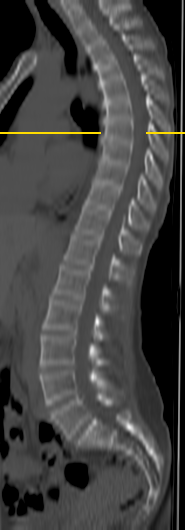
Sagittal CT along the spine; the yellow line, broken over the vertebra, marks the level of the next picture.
Level: T7.
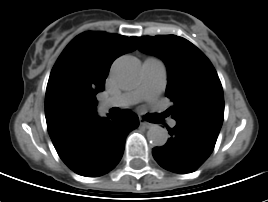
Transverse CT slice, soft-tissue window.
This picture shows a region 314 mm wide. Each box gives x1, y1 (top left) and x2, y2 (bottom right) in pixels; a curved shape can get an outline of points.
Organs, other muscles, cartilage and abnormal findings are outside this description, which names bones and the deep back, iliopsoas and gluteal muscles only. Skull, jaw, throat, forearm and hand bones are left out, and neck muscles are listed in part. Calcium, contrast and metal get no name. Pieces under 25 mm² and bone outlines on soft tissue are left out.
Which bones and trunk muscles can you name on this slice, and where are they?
T7 vertebra at outline 134,134 142,136 146,143 147,161 135,156 127,162 127,166 134,171 145,167 157,169 162,172 161,177 151,173 139,177 126,173 117,180 111,178 112,173 126,167 126,144. Left 3rd rib: x1=178 y1=31 x2=196 y2=44. The left 4th rib is at x1=218 y1=73 x2=225 y2=89. Left 5th rib: x1=224 y1=105 x2=228 y2=120. Left 6th rib: x1=214 y1=135 x2=221 y2=153. The left 7th rib is at x1=179 y1=172 x2=199 y2=179. Right 4th rib at x1=42 y1=74 x2=48 y2=92. The right 5th rib is at x1=41 y1=115 x2=45 y2=131. Right 6th rib at x1=49 y1=144 x2=58 y2=161. Right 7th rib: x1=74 y1=175 x2=97 y2=182. Sternum at x1=119 y1=25 x2=142 y2=35. Left scapula: x1=222 y1=120 x2=245 y2=150. The right scapula is at x1=22 y1=124 x2=46 y2=154. The left deep back muscles are at x1=142 y1=176 x2=169 y2=188. The right deep back muscles are at x1=108 y1=176 x2=134 y2=188.